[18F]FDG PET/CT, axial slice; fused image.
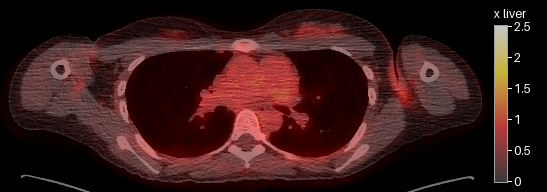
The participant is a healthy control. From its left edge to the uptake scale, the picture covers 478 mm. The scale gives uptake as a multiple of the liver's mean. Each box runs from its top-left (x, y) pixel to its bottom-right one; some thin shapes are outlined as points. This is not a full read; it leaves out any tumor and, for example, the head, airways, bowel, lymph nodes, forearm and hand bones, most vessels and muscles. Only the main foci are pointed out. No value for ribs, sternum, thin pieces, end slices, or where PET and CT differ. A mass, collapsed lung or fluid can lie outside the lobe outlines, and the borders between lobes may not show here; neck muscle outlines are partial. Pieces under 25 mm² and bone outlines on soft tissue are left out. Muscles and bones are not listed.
The slice passes through the chest.
[{"structure": "lower lobe of the left lung", "location": "(270, 108) to (364, 156)", "uptake": "about 0.3 x liver"}, {"structure": "lower lobe of the right lung", "location": "(128, 106) to (233, 156)", "uptake": "about 0.3 x liver"}, {"structure": "middle lobe of the right lung", "location": "(142, 88) to (184, 110)"}, {"structure": "upper lobe of the left lung", "location": "(285, 51) to (367, 115)", "uptake": "about 0.2 x liver"}, {"structure": "upper lobe of the right lung", "location": "(125, 51) to (229, 110)", "uptake": "about 0.2 x liver"}, {"structure": "aorta", "location": "(228, 59) to (256, 85) and (259, 109) to (283, 131)", "uptake": "about 0.8 x liver"}, {"structure": "pulmonary artery", "location": "outline (264, 57) (288, 60) (288, 82) (245, 102) (206, 105) (207, 98) (213, 95) (229, 94) (259, 80) and (300, 114) to (308, 122)", "uptake": "about 0.8 x liver"}]